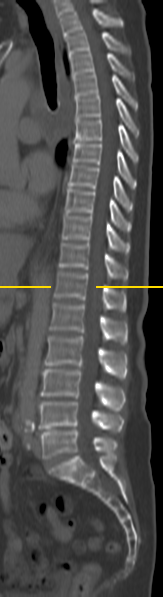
Sagittal CT along the spine; the yellow line, broken over the vertebra, marks the level of the next picture.
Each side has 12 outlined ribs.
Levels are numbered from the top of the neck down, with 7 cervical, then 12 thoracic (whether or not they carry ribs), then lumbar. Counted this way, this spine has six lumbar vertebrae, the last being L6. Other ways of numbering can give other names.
The line runs through the body of L1.
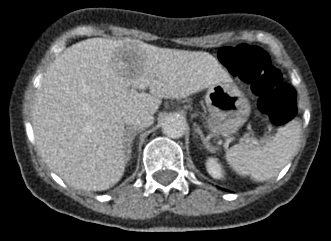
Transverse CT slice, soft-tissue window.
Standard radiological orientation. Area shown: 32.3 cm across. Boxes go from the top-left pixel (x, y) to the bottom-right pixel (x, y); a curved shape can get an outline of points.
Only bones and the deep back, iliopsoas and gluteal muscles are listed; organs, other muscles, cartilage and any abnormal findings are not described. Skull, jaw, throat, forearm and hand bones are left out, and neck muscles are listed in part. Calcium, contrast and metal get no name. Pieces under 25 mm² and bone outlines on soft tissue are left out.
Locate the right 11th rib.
At (51, 173) to (64, 185).
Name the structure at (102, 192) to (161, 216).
Right deep back muscles.
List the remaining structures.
Left 10th rib: (305, 110) to (308, 125)
Left 11th rib: (279, 164) to (290, 179)
Right 12th rib: (97, 195) to (108, 200)
Right 10th rib: (26, 123) to (31, 140)
Right 9th rib: (34, 73) to (40, 86)
Left 9th rib: (291, 70) to (299, 83)
L1 vertebra: (143, 136) to (188, 195)
Left deep back muscles: (171, 190) to (228, 214)
Left 12th rib: (225, 195) to (236, 199)